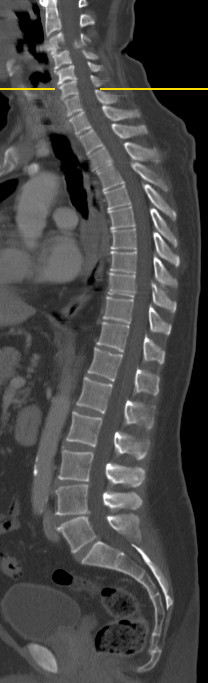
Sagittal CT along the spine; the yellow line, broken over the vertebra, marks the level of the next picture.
The line crosses the C6 vertebral body.
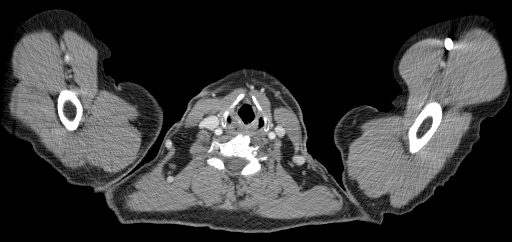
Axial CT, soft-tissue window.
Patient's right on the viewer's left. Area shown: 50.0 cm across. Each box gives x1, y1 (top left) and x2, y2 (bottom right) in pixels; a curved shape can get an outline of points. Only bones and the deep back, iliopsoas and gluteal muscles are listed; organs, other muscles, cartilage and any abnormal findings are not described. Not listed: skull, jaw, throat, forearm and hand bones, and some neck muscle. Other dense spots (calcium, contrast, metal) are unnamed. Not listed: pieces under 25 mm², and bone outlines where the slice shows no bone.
Labeled structures:
C6 vertebra: outline 238,136 248,137 251,148 257,146 252,156 267,157 257,160 259,169 256,172 243,173 244,168 254,162 245,156 223,155 219,147 209,150 214,142 227,143
Part of C7: x1=208 y1=159 x2=223 y2=167
Left humerus: x1=408 y1=114 x2=438 y2=154
Right humerus: x1=58 y1=90 x2=81 y2=131
Left deep back muscles (part): x1=238 y1=177 x2=265 y2=202
Right deep back muscles (part): x1=194 y1=173 x2=223 y2=199